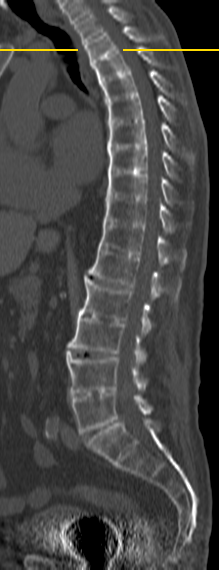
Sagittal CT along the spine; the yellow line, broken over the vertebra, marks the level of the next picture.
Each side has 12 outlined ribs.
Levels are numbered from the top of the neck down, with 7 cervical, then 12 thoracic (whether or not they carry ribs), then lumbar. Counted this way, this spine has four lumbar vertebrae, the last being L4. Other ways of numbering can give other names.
Level: T3.
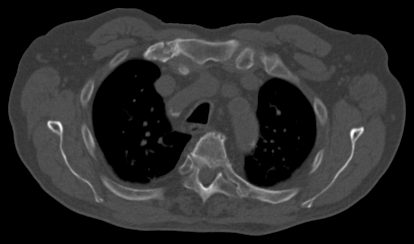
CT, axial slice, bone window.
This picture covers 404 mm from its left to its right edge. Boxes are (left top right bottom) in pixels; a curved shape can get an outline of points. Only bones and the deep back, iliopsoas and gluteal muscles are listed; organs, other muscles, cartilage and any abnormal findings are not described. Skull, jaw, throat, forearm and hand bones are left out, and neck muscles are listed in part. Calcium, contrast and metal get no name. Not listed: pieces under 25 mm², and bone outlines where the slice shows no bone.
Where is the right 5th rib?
At (102 177 161 199).
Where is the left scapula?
Outline 361,126 363,132 357,139 353,155 345,168 310,206 303,205 303,202 326,187 345,163 351,151 350,130.
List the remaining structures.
Sternum: (176 38 241 64)
Left clavicle: (234 47 255 69)
Left deep back muscles: (208 195 240 217)
Right 4th rib: (82 124 95 159) and (179 157 191 172)
Left 3rd rib: (310 150 321 173)
Left 4th rib: outline 229,164 238,176 253,186 267,191 297,191 289,199 274,203 258,199 251,193 242,195 237,185 225,175
Right 3rd rib: (81 81 92 106)
Right scapula: outline 49,120 56,120 62,124 62,149 66,159 71,168 92,185 101,198 100,201 95,199 92,189 74,175 65,163 60,151 59,137 47,126
Right clavicle: (178 63 189 73)
T3 vertebra: (192 132 227 166)
Part of T4: (182 166 240 200)
Left 1st rib: (263 57 297 82)
Right deep back muscles: (164 191 200 216)
Right 2nd rib: (110 50 127 66)
Left 2nd rib: (315 98 326 123)